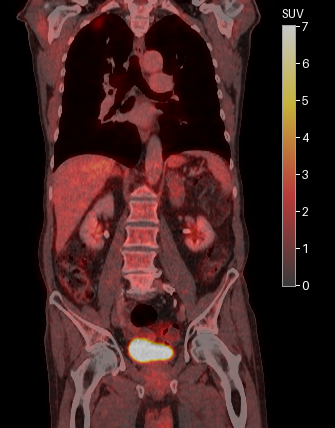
18F-FDG PET/CT, coronal view; PET fused with CT.
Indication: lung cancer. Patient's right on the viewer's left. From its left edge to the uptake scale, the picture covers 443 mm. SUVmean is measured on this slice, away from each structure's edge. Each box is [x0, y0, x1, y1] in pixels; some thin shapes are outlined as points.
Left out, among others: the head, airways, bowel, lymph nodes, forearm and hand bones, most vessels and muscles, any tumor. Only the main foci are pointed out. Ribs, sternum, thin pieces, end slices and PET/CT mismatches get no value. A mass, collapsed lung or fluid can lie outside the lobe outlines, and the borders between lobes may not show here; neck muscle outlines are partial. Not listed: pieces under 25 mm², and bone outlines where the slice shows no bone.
The plane lies in the middle of the trunk.
| Structure | Location | Uptake |
|---|---|---|
| right adrenal gland | [109, 167, 119, 175] | - |
| urinary bladder | [127, 334, 174, 365] | peak over SUV 7, where the scale ends |
| left kidney | [184, 216, 214, 251] | SUVmean about 1.7 |
| right kidney | [78, 191, 113, 249] | SUVmean about 1.7 |
| liver | [53, 154, 113, 251] | SUVmean about 2.1 |
| left lower lobe | [157, 105, 228, 160] | SUVmean about 0.3 |
| right lower lobe | [53, 103, 139, 170] and [120, 98, 133, 112] | SUVmean about 0.3 |
| right middle lobe | [82, 105, 96, 108] | - |
| left upper lobe | [145, 15, 218, 112] | SUVmean about 0.3 |
| right upper lobe | [62, 13, 131, 110] | SUVmean about 0.3 |
| spleen | outline 184,150 208,150 218,156 223,161 230,176 230,189 225,190 221,187 220,180 212,174 204,157 192,155 191,153 182,153 | SUVmean about 1.7 |
| stomach | [168, 156, 183, 166] | - |
| left atrium | [128, 107, 148, 123] | SUVmean about 1.4 |
| aorta | [145, 135, 162, 183] and [143, 53, 162, 70] | SUVmean about 1.6 |
| left iliac artery | [163, 283, 173, 294] and [180, 304, 183, 311] | - |
| right iliac artery | [117, 298, 124, 326] | - |
| left iliac vein | [153, 280, 164, 292] and [177, 310, 184, 320] | - |
| right iliac vein | [111, 291, 120, 326] and [120, 283, 122, 288] | - |
| portal and splenic vein | [189, 169, 197, 175] | - |
| pulmonary artery | [151, 73, 170, 91] | SUVmean about 1.5 |
| left gluteus medius | [231, 282, 247, 341] | SUVmean about 0.7 |
| right gluteus medius | [50, 308, 64, 365] | SUVmean about 0.8 |
| left gluteus minimus | [219, 295, 236, 344] | SUVmean about 0.7 |
| right gluteus minimus | [59, 312, 81, 359] | SUVmean about 0.9 |
| left iliopsoas | outline 161,216 181,262 192,280 196,300 199,300 204,293 214,289 224,276 224,281 218,294 193,318 189,318 185,311 184,302 165,275 165,270 160,260 162,249 159,241 159,229 162,224 | SUVmean about 0.8 |
| right iliopsoas | outline 121,214 124,214 124,217 122,220 122,243 120,244 119,282 108,310 106,326 98,326 72,311 67,302 71,302 76,308 87,306 94,310 98,309 98,285 | SUVmean about 0.9 |
| left ilium and acetabulum | outline 231,267 235,268 238,275 228,285 220,302 216,315 216,333 214,335 201,335 194,343 190,343 187,347 188,359 185,361 184,340 186,330 190,323 219,294 226,279 227,270 | SUVmean about 0.9 |
| left inferior pubic (ischiopubic) ramus | [170, 379, 176, 393] | - |
| right ilium and acetabulum | outline 52,291 58,291 61,299 72,312 93,325 108,330 120,351 124,366 123,371 118,371 117,373 116,368 119,362 112,358 108,352 103,350 88,352 86,340 74,324 74,321 55,303 50,303 49,298 | SUVmean about 0.9 |
| right inferior pubic (ischiopubic) ramus | [135, 385, 143, 397] | - |
| left clavicle | [192, 0, 205, 5] | - |
| right clavicle | [70, 0, 86, 5] | - |
| left femur | [190, 334, 245, 427] | SUVmean about 0.4 |
| right femur | [70, 347, 116, 427] | SUVmean about 0.4 |
| left humerus | [223, 0, 242, 18] | SUVmean about 0.4 |
| right humerus | [45, 4, 47, 7] | - |
| left scapula | [200, 2, 232, 37] | SUVmean about 0.8 |
| right scapula | [48, 4, 80, 42] | SUVmean about 0.8 |
| vertebrae (parts of 9 levels) | [148, 0, 153, 1] and [118, 0, 164, 16] and [130, 17, 148, 31] and [135, 32, 142, 37] and [131, 184, 155, 196] and [126, 201, 158, 222] and [123, 225, 157, 247] and [121, 250, 156, 271] and [124, 272, 160, 292] | SUVmean about 1.9 |
| right ribs | [102, 2, 117, 10] and [126, 15, 128, 20] and [80, 21, 89, 27] and [68, 38, 73, 44] and [62, 54, 66, 61] and [60, 68, 64, 76] and [60, 84, 62, 91] and [59, 105, 61, 115] and [54, 130, 58, 140] and [50, 154, 53, 166] and [49, 186, 51, 198] | - |
| left ribs | [162, 2, 177, 12] and [191, 24, 199, 31] and [206, 43, 211, 50] and [212, 60, 216, 67] and [215, 75, 218, 82] and [217, 90, 221, 98] and [219, 109, 224, 119] and [224, 131, 228, 142] and [229, 158, 232, 166] and [233, 186, 235, 196] | - |